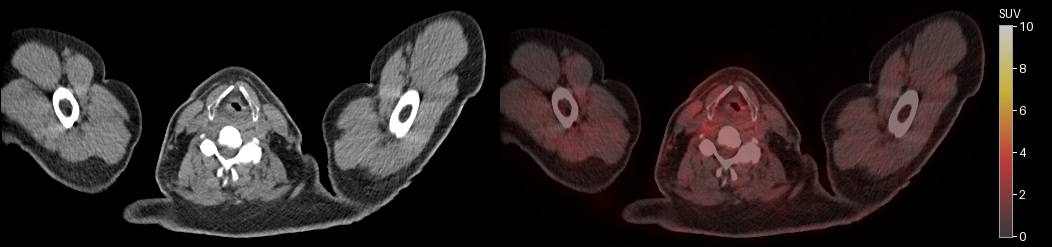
FDG PET/CT, axial slice; CT on the left, PET fused with CT on the right.
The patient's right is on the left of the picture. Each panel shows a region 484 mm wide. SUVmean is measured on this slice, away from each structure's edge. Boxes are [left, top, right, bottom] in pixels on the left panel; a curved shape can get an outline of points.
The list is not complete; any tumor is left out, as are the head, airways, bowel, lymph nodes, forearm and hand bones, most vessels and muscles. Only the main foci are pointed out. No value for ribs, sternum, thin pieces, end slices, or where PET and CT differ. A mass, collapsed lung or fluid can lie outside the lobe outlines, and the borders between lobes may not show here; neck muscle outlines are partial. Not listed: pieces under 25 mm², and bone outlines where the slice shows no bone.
Middle of the neck.
On this slice:
- Left humerus: [390, 90, 418, 138]; mean SUV 0.6
- Right humerus: [53, 88, 78, 128]; mean SUV 0.8
- Cervical vertebrae (parts of two levels): [220, 126, 239, 145] and outline 204,140 213,143 224,160 236,157 244,146 252,142 260,149 260,156 256,162 253,159 238,159 226,168 214,151 208,154 201,150 and [217, 169, 222, 176] and [232, 169, 237, 179]